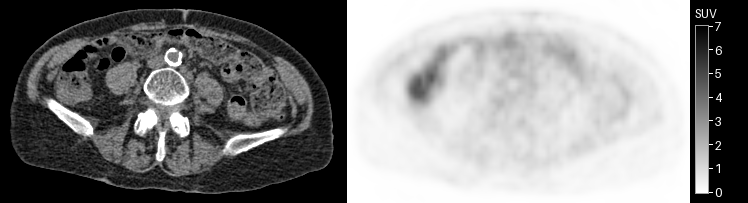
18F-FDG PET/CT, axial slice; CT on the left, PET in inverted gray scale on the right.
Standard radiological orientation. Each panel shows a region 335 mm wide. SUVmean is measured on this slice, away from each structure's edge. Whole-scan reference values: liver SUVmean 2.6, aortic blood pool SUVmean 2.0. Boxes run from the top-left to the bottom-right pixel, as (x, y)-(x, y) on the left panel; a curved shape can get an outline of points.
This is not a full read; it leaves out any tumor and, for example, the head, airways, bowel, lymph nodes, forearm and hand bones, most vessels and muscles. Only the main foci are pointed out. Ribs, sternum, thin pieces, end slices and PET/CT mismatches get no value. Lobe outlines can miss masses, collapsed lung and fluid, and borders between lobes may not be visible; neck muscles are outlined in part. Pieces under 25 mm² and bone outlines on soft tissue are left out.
Level of the iliac crests.
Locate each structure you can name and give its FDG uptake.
[{"structure": "aorta", "location": "(168, 52)-(177, 60)"}, {"structure": "IVC", "location": "(149, 58)-(162, 66)"}, {"structure": "left paraspinal muscles", "location": "(168, 138)-(216, 174)", "uptake": "mean SUV 0.9"}, {"structure": "right paraspinal muscles", "location": "(97, 125)-(154, 169)", "uptake": "mean SUV 0.9"}, {"structure": "left psoas muscle", "location": "(195, 75)-(222, 106)", "uptake": "mean SUV 0.8"}, {"structure": "right psoas muscle", "location": "(106, 62)-(137, 95)", "uptake": "mean SUV 1.2"}, {"structure": "left iliac bone", "location": "(221, 127)-(287, 155)", "uptake": "mean SUV 1.0"}, {"structure": "right iliac bone", "location": "outline (44, 98) (54, 99) (90, 122) (93, 135) (84, 137) (74, 131) (52, 111)", "uptake": "mean SUV 0.9"}, {"structure": "vertebrae (parts of two levels)", "location": "(143, 68)-(188, 104) and (141, 112)-(154, 134) and (134, 112)-(148, 134) and (171, 115)-(182, 135) and (177, 115)-(188, 135) and (157, 132)-(165, 160)", "uptake": "mean SUV 1.5"}]
There is increased uptake outside the named organs at (64, 78)-(77, 97) and (80, 73)-(86, 84) (highest among them: SUV up to 4.7 here).